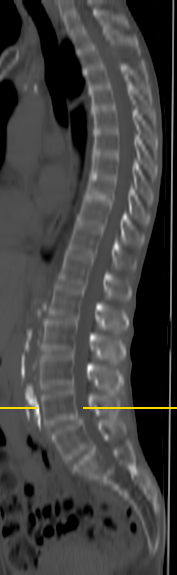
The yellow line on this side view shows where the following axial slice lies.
The line crosses the L4 vertebral body.
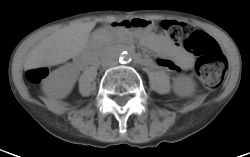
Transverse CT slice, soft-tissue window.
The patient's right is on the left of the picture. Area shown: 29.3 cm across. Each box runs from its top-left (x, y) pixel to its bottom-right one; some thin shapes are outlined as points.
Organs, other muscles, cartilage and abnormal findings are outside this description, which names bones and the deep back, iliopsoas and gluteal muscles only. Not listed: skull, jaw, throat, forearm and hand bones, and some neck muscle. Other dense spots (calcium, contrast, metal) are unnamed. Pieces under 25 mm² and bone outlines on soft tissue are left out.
L4 vertebra: (96, 66) to (147, 132). The left deep back muscles are at (129, 110) to (173, 141). Right deep back muscles at (70, 109) to (117, 140). Left psoas at (148, 69) to (168, 93). The right psoas is at (79, 66) to (96, 95).